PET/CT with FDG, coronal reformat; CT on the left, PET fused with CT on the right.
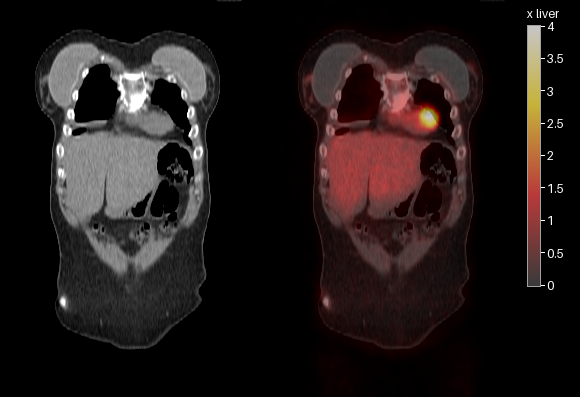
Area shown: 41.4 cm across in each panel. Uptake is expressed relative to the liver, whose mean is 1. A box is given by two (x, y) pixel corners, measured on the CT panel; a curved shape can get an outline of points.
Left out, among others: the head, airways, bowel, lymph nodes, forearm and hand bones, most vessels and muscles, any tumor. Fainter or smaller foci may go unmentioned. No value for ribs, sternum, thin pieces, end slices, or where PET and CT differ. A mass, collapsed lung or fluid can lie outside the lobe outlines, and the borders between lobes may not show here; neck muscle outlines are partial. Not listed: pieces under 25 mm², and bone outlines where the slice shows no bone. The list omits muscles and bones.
The plane lies in the front part of the trunk.
The gallbladder is at (85, 216)-(90, 221). The liver is at (64, 131)-(164, 218), here 1.0 times the whole liver's mean. The right lower lobe is at (76, 128)-(84, 133). The right middle lobe is at (75, 94)-(118, 121), mean uptake 0.3 times the liver's. Left upper lobe, (152, 78)-(189, 140), mean uptake 0.4 times the liver's. Right upper lobe (78, 66)-(118, 99): mean uptake 0.2 times the liver's. The stomach is at outline (154, 184) (156, 184) (156, 187) (148, 206) (148, 212) (142, 218) (129, 218) (128, 215) (120, 215) (119, 218) (114, 212) (107, 212) (107, 206) (110, 209) (123, 209) (124, 206) (133, 206) (134, 203) (138, 203) (142, 197) (146, 196) (147, 191) (152, 190), mean uptake 0.3 times the liver's. The myocardium is at (161, 116)-(172, 130), peak above 4 times the liver's mean, the top of the scale. The right ventricle is at (139, 113)-(164, 133).